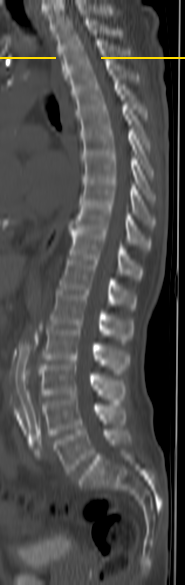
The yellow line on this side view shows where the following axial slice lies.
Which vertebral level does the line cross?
The slice is at T3.
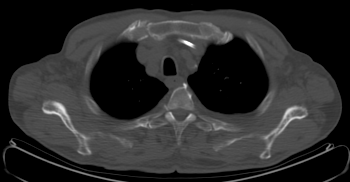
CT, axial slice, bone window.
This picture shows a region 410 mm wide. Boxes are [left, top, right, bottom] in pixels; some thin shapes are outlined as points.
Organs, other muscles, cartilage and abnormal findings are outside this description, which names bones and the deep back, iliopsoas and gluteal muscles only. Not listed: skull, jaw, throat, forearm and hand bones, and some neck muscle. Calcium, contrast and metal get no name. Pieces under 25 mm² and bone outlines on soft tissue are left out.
| Structure | Location |
|---|---|
| T3 vertebra | [167, 84, 193, 109] and outline 166,117 178,122 194,118 182,130 179,143 177,142 174,127 |
| part of T4 | [149, 119, 164, 127] and [197, 122, 211, 130] and [165, 112, 173, 118] and [186, 114, 194, 118] |
| left 2nd rib | [247, 37, 263, 59] |
| left 3rd rib | [258, 93, 272, 114] |
| left 4th rib | [212, 121, 233, 129] |
| right 1st rib | [122, 24, 136, 38] |
| right 2nd rib | [85, 49, 99, 74] |
| right 3rd rib | [86, 98, 98, 114] |
| right 4th rib | [128, 118, 148, 128] |
| sternum | [147, 20, 202, 40] |
| left scapula | outline 294,104 304,105 307,113 291,123 276,139 271,148 270,159 261,159 260,147 249,138 225,144 234,137 269,130 278,122 285,109 |
| right scapula | outline 45,99 62,102 74,124 81,130 111,133 130,143 124,144 112,137 98,138 91,146 88,159 79,159 74,135 55,116 43,111 |
| left deep back muscles | [184, 127, 206, 148] |
| right deep back muscles | [147, 126, 173, 148] |